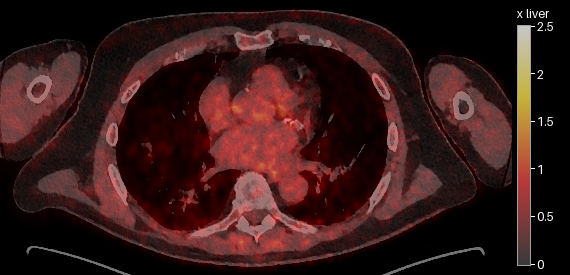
18F-FDG PET/CT, axial view; PET fused with CT.
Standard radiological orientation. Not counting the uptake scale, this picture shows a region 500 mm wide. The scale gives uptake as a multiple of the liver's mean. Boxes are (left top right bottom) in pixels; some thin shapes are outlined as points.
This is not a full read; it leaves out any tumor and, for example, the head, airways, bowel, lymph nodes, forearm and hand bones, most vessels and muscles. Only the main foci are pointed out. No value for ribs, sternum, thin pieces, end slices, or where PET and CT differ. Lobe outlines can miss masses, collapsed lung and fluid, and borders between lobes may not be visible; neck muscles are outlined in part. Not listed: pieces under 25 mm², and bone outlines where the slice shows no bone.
The slice passes through the chest.
| Structure | Location | Uptake |
|---|---|---|
| left lower lobe | (288 106 387 224) | mean uptake 0.2 times the liver's |
| right lower lobe | (116 132 238 231) | mean uptake 0.3 times the liver's |
| right middle lobe | (118 53 217 148) and (224 52 235 57) | mean uptake 0.1 times the liver's |
| left upper lobe | outline 285,44 311,44 343,52 366,70 383,105 356,115 324,151 310,151 308,144 324,122 324,92 318,75 306,60 287,54 269,54 270,50 | mean uptake 0.1 times the liver's |
| myocardium | (275 85 311 113) | mean uptake 0.7 times the liver's |
| left atrium | (220 122 294 167) | mean uptake 0.7 times the liver's |
| right atrium | (200 77 230 129) | mean uptake 0.7 times the liver's |
| right ventricle | (252 64 288 96) | mean uptake 0.6 times the liver's |
| aorta | (232 92 264 122) and (279 173 307 201) | mean uptake 0.7 times the liver's |
| left deep back muscles | (261 228 310 250) | mean uptake 0.6 times the liver's |
| right deep back muscles | (211 231 253 252) | mean uptake 0.7 times the liver's |
| left humerus | (453 92 473 119) | mean uptake 0.2 times the liver's |
| right humerus | (27 75 51 102) | mean uptake 0.3 times the liver's |
| sternum | (235 31 271 49) | - |
| vertebrae (parts of two levels) | (235 173 271 209) and (262 215 274 224) and (238 216 248 224) and (238 224 272 241) | - |
| right ribs | (121 82 139 103) and (106 125 117 146) and (109 165 128 207) and outline 233,206 236,211 236,218 225,229 206,235 193,236 223,221 231,213 | - |
| left ribs | (372 74 388 101) and (388 124 397 152) and (366 174 388 212) and outline 273,204 288,218 308,225 315,231 305,232 288,226 273,215 | - |